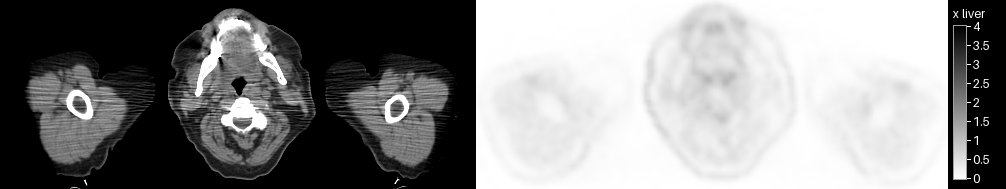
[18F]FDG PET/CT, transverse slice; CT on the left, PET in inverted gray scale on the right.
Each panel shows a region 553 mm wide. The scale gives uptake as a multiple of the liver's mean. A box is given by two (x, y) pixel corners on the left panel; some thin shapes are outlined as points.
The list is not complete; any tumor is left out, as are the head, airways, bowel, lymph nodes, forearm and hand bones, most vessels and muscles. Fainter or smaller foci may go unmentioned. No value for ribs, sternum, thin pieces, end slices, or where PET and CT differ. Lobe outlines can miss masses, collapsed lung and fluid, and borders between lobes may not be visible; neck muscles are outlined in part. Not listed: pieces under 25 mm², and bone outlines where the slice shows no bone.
Level of the upper cervical spine.
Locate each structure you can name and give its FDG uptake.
On this slice:
- Left humerus: (385, 94)-(408, 122); about 0.3 x liver
- Right humerus: (67, 90)-(92, 119); about 0.2 x liver
- Cervical vertebrae (parts of two levels): (236, 98)-(248, 104) and (221, 103)-(265, 133)